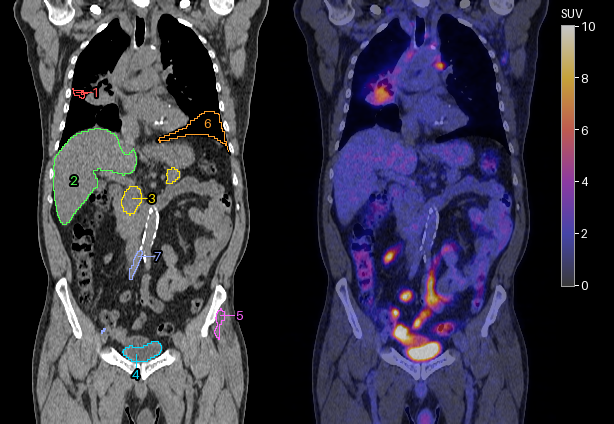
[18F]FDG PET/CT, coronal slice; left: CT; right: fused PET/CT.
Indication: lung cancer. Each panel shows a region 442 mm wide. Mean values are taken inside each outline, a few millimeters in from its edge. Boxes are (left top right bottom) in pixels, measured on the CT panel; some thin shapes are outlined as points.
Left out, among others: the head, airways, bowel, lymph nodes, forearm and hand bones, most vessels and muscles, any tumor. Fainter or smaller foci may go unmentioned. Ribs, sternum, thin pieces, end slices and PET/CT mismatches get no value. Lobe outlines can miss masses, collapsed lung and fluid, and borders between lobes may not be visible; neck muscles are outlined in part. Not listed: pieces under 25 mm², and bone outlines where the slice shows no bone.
The plane lies in the middle of the trunk.
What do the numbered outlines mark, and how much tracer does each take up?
1: right middle lobe
2: liver, SUVmean about 2.1
3: pancreas, SUVmean about 1.7, below the liver
4: urinary bladder, peak over SUV 10, where the scale ends
5: left gluteus minimus
6: left lower lobe, SUVmean about 0.3, well below the liver
7: right iliac or femoral artery
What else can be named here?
Gallbladder: (98 182 100 187)
Right lower lobe: (59 96 120 147); SUVmean about 0.4, well below the liver
Left upper lobe: (158 15 218 119); SUVmean about 0.4, well below the liver
Right upper lobe: (72 21 128 89); SUVmean about 0.8, well below the liver
Stomach: (148 143 193 168); SUVmean about 2.2, similar to the liver
Myocardium: outline 168,99 175,101 188,119 184,127 178,128 174,132 157,132 154,130 154,126 156,128 165,128 178,121 178,114 171,106 166,104; SUVmean about 1.1, below the liver
Left atrium: (125 94 164 123); SUVmean about 1.7, below the liver
Right atrium: (123 114 136 128); SUVmean about 1.6, below the liver
Left ventricle: (154 105 177 127); SUVmean about 1.4, below the liver
Aorta: (141 206 158 250) and (131 49 155 70); SUVmean about 1.7, below the liver
Left common iliac artery: (143 250 150 269)
Left external iliac artery: (176 330 180 335)
Left external iliac or femoral vein: (172 332 179 346)
Right external iliac or femoral vein: (101 330 107 342)
Right common iliac vein: (126 259 130 265)
Inferior vena cava: (119 120 138 153) and (126 229 138 250); SUVmean about 1.2, below the liver
Portal and splenic vein: (100 171 133 185) and (161 174 164 179); SUVmean about 2.0, similar to the liver
Pulmonary artery: (123 68 158 89); SUVmean about 1.6, below the liver
Right gluteus medius: (45 308 57 344)
Right gluteus minimus: (58 302 67 339); SUVmean about 0.8
Left iliopsoas: (180 296 211 378); SUVmean about 0.9
Right iliopsoas: outline 72,300 78,306 78,309 83,311 90,319 99,334 99,340 86,356 88,369 83,378 74,378 68,370 71,362 84,360 86,357 84,345 82,344 82,328 72,307; SUVmean about 0.9
Left ilium: outline 216,285 221,285 225,291 225,297 216,310 213,322 207,326 206,335 202,337 202,326 205,324 212,307; SUVmean about 1.3
Left pubic bone: (142 351 174 380); SUVmean about 1.4
Right ilium: outline 60,278 66,280 66,294 80,328 80,337 75,337 65,306 55,288; SUVmean about 1.3
Right pubic bone: outline 111,347 125,360 138,364 138,378 136,380 127,370 115,363 109,363 101,357 99,353 108,353; SUVmean about 1.5
Left clavicle: (180 0 188 7)
Right clavicle: (90 6 99 14)
Left humerus: (209 0 233 14); SUVmean about 0.7
Right humerus: (43 0 73 25); SUVmean about 0.7
Vertebrae (parts of two levels): (134 0 148 1) and (134 2 148 7)
Right ribs: (96 23 106 33) and (81 41 87 48) and (71 56 76 63) and (68 69 72 78) and (65 88 69 97) and (64 103 67 112) and (60 122 64 130) and (55 141 58 149) and (49 169 52 177) and (48 195 52 202)
Left ribs: (178 19 191 27) and (199 36 205 42) and (208 51 213 57) and (213 64 217 72) and (216 83 219 91) and (219 101 222 110) and (223 122 227 130) and (228 143 233 151) and (233 174 237 183)
Increased uptake in or close to the urinary bladder lies at (111 323 160 361); peak over SUV 10, where the scale ends.
A focus of increased uptake lies in the chest, left of the midline, next to the left upper lobe and the aorta, at (154 56 165 70); peak SUV 7.9 in this picture. There is a focus of increased uptake in the chest, right of the midline, next to the right lower lobe and the right upper lobe (peak SUV 7.6 in this picture), at (87 73 116 104). A focus of increased uptake lies in the chest, right of the midline, next to the aorta, at (125 51 135 61); peak SUV 4.7 in this picture. A focus of increased uptake lies in the chest, near the midline, next to the aorta, at (148 41 156 46); peak SUV 3.7 in this picture. Focal uptake in the chest, right of the midline, next to the right upper lobe, at (109 68 120 74): peak SUV 3.6 in this picture. A focus of increased uptake lies in the lower neck or upper chest, near the midline, at (130 23 133 25); peak SUV 3.1 in this picture.
Further areas of uptake in the abdomen or pelvis: (132 266 167 329), (103 248 117 264), (154 323 171 333), (119 291 132 301), (110 308 121 325) and (163 246 168 252); highest among them: peak over SUV 10, where the scale ends.